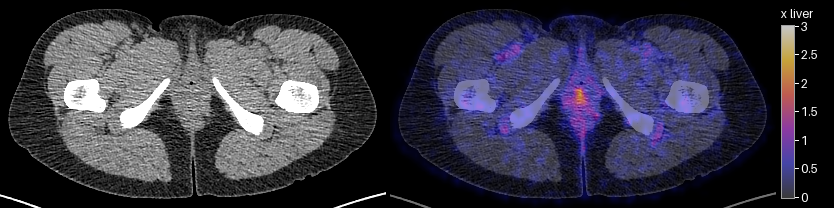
FDG PET/CT, transverse slice; CT on the left, PET fused with CT on the right.
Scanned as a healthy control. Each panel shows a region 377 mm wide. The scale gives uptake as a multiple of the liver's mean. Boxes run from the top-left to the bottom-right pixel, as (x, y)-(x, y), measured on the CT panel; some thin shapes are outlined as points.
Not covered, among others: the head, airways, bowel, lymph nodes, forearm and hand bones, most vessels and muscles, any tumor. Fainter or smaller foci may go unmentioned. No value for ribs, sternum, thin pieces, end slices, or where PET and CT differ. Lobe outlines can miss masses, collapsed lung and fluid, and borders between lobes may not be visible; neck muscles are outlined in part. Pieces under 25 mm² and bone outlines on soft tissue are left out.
The slice passes through the pelvis.
| Structure | Location | Uptake |
|---|---|---|
| left gluteus maximus | (218, 114)-(331, 176) | about 0.2 x liver |
| right gluteus maximus | (59, 117)-(166, 179) | about 0.2 x liver |
| left iliopsoas muscle | (273, 69)-(282, 78) | - |
| left ischiopubic ramus and ischium | outline (212, 77) (238, 105) (262, 117) (259, 135) (247, 131) (240, 124) (213, 85) | about 0.4 x liver |
| right ischiopubic ramus and ischium | outline (164, 79) (169, 79) (168, 85) (146, 111) (142, 121) (134, 127) (123, 127) (121, 112) (148, 99) | about 0.5 x liver |
| left femur | (275, 80)-(319, 113) | about 0.4 x liver |
| right femur | (64, 79)-(105, 112) | about 0.5 x liver |